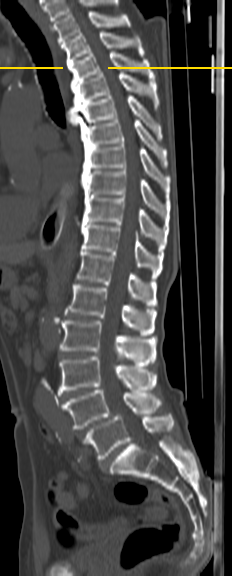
The yellow line on this side view shows where the following axial slice lies.
The line runs through the body of T4.
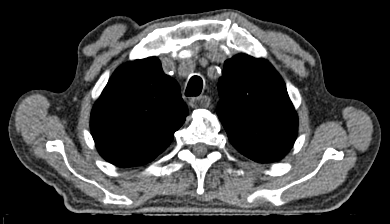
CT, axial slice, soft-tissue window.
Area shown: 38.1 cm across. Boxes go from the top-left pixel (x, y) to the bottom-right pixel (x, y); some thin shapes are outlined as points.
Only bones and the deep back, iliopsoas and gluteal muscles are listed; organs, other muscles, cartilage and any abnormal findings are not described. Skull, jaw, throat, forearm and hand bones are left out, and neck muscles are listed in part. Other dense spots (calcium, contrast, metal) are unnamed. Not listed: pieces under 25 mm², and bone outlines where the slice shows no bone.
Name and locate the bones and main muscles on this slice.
[{"structure": "T4 vertebra", "location": "(183, 110) to (219, 144) and outline (179, 153) (189, 154) (196, 159) (207, 159) (216, 154) (221, 156) (211, 162) (205, 170) (201, 193) (197, 192) (199, 179) (196, 170) (189, 161) (180, 158)"}, {"structure": "part of T5", "location": "(162, 163) to (179, 173) and (180, 150) to (192, 155)"}, {"structure": "sternum", "location": "(164, 19) to (230, 46)"}, {"structure": "right clavicle", "location": "(177, 50) to (191, 57)"}, {"structure": "left scapula", "location": "outline (327, 148) (340, 151) (342, 157) (325, 160) (310, 177) (286, 188) (281, 194) (281, 203) (276, 204) (263, 195) (249, 199) (258, 189) (281, 188) (309, 174) (318, 166)"}, {"structure": "right scapula", "location": "outline (54, 140) (62, 142) (66, 160) (77, 174) (94, 181) (111, 193) (124, 195) (130, 202) (105, 202) (104, 193) (99, 187) (75, 176) (60, 152) (47, 149) (47, 143)"}, {"structure": "left deep back muscles", "location": "(206, 165) to (238, 190)"}, {"structure": "right deep back muscles", "location": "(163, 166) to (195, 190)"}, {"structure": "right ribs", "location": "(130, 34) to (158, 59) and (93, 73) to (107, 98) and (85, 131) to (93, 147) and (176, 133) to (180, 141) and (162, 139) to (182, 160) and (97, 162) to (116, 175) and (149, 165) to (160, 175)"}, {"structure": "left ribs", "location": "(242, 35) to (265, 56) and (287, 83) to (299, 109) and (294, 136) to (302, 152) and (221, 139) to (224, 147) and (266, 163) to (289, 175)"}]